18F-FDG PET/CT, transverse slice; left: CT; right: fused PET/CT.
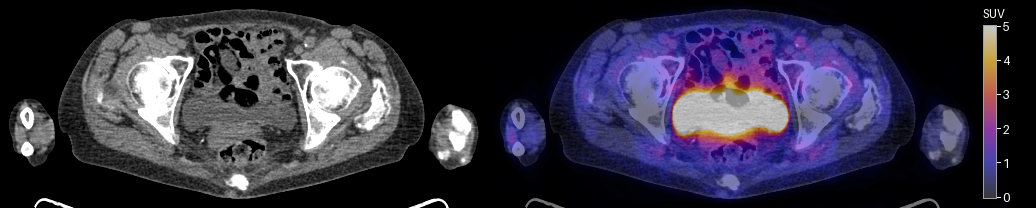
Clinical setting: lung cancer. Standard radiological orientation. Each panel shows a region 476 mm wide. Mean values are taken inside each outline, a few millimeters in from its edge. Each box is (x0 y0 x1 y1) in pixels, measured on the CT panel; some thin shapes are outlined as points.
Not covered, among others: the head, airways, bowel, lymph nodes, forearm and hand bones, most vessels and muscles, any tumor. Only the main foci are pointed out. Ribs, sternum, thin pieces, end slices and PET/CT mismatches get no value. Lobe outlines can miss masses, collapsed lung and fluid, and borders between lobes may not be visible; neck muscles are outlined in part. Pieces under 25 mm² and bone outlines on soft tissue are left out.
The slice passes through the pelvis.
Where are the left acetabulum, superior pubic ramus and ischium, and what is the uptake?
Outline 285,60 318,63 320,74 307,83 307,97 314,98 319,106 340,118 323,142 306,150 307,114 298,84 287,70; SUVmean 0.8.
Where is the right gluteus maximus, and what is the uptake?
Outline 91,115 135,132 171,154 203,164 210,172 209,179 191,176 163,163 105,145 90,130 88,120; SUVmean 0.7.
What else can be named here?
Coccyx or lowest sacrum: (230 175 247 188)
Right gluteus medius: (91 64 103 110)
Right external iliac or femoral artery: (167 34 177 43)
Right hip bone around the acetabulum: outline 170,55 192,57 194,61 175,101 172,114 174,142 165,139 138,111 147,104 160,101 167,91 167,75 154,63 154,58; SUVmean 0.8
Left iliopsoas: (308 38 343 62); SUVmean 1.1
Right iliopsoas: (139 32 172 54); SUVmean 0.9
Left femur: (311 66 361 112) and (358 79 389 129); SUVmean 0.6
Right gluteus minimus: (102 60 112 100)
Left external iliac or femoral artery: (304 37 315 48)
Left external iliac or femoral vein: (295 44 303 54)
Right external iliac or femoral vein: (176 40 186 48)
Right femur: (126 61 171 107) and (97 94 102 102); SUVmean 0.7
Left gluteus maximus: outline 375,131 384,131 384,137 369,150 317,170 265,179 265,172 271,166 303,160 350,138; SUVmean 0.9
Urinary bladder: (184 96 241 127); peak above SUV 5, the top of the scale
Increased uptake in or close to the urinary bladder lies at (182 84 297 136); peak above SUV 5, the top of the scale.